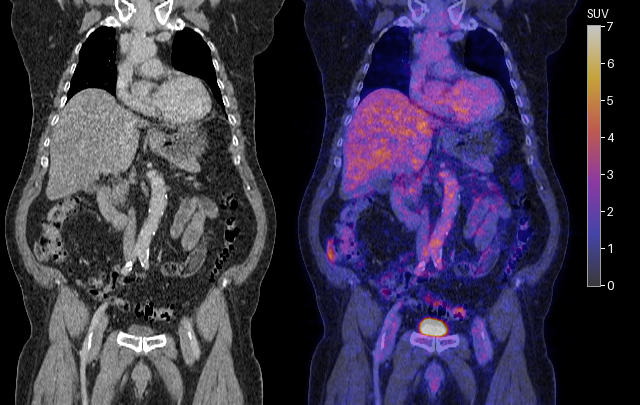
[18F]FDG PET/CT, coronal reformat; left: CT; right: fused PET/CT.
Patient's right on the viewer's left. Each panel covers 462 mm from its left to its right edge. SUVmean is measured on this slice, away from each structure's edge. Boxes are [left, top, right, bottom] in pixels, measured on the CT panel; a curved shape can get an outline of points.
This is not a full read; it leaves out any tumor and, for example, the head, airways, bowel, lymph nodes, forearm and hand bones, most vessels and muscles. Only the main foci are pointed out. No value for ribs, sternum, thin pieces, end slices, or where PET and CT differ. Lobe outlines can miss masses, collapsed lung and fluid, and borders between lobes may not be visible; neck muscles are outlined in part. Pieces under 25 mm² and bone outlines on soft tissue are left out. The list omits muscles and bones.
The plane lies in the middle of the trunk.
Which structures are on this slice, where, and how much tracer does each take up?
| Structure | Location | Uptake |
|---|---|---|
| urinary bladder | [128, 324, 152, 335] | peak over SUV 7, where the scale ends |
| gallbladder | [85, 184, 95, 190] | - |
| liver | [46, 88, 149, 200] | SUVmean about 3.0 |
| right middle lobe | [67, 71, 114, 98] | SUVmean about 0.7 |
| left upper lobe | [171, 28, 222, 106] | SUVmean about 0.5 |
| right upper lobe | [75, 26, 116, 72] | SUVmean about 0.7 |
| pancreas | [112, 180, 129, 203] and [193, 182, 198, 186] | SUVmean about 2.4 |
| stomach | [148, 126, 206, 173] | SUVmean about 1.1 |
| right thyroid lobe | [135, 0, 143, 5] | - |
| myocardium | outline 174,75 196,77 206,88 212,104 210,105 209,113 199,121 194,123 169,123 158,117 153,110 153,105 155,105 167,114 180,116 181,118 195,116 203,110 205,99 199,88 191,81 181,80 166,87 160,87 163,81 | SUVmean about 2.0 |
| left atrium | [136, 88, 140, 93] | - |
| right atrium | [115, 81, 149, 111] | SUVmean about 2.3 |
| left ventricle | [152, 81, 204, 117] | SUVmean about 2.7 |
| aorta | [134, 171, 166, 250] and [129, 39, 154, 63] | SUVmean about 2.6 |
| left external iliac or femoral artery | [183, 317, 198, 355] | SUVmean about 1.9 |
| left common iliac artery | [138, 249, 147, 267] | SUVmean about 2.8 |
| right external iliac or femoral artery | outline 103,304 105,304 105,308 92,330 88,351 85,355 82,355 81,351 91,319 98,307 | SUVmean about 1.7 |
| right iliac artery | outline 133,251 138,251 138,254 133,259 131,269 127,273 122,273 120,270 122,269 122,266 125,262 132,260 | SUVmean about 2.6 |
| left femoral vein | [178, 326, 191, 355] | SUVmean about 1.7 |
| right external iliac or femoral vein | [90, 317, 107, 351] | SUVmean about 2.0 |
| inferior vena cava | [123, 208, 135, 252] | - |
| portal and splenic vein | [98, 169, 118, 175] and [185, 176, 194, 181] | - |
| pulmonary artery | [138, 60, 162, 76] | SUVmean about 2.0 |